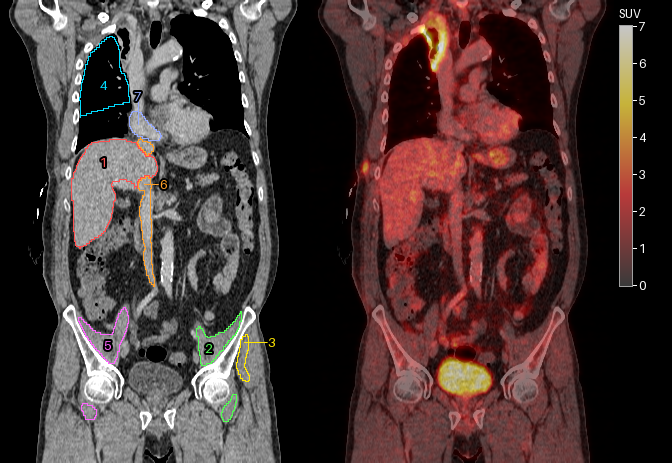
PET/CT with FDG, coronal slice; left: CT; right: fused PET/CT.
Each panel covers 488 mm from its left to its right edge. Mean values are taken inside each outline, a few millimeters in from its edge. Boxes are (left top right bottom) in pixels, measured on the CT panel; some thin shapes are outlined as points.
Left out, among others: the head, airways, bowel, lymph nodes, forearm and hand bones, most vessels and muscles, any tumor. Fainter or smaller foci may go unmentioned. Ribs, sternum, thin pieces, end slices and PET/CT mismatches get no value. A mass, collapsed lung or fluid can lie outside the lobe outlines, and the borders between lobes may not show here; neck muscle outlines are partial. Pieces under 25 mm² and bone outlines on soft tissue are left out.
The plane lies in the middle of the trunk.
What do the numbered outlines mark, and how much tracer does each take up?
1: liver, SUVmean 2.4
2: left iliopsoas, SUVmean 1.0
3: left gluteus minimus, SUVmean 1.0
4: right upper lobe, SUVmean 0.4, well below the liver
5: right iliopsoas, SUVmean 1.1
6: inferior vena cava, SUVmean 1.6, below the liver
7: right atrium, SUVmean 1.5, below the liver
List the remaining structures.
Urinary bladder: (129 358 181 393); peak SUV 6.9 in this picture
Left lower lobe: outline 223,124 242,124 247,136 241,130 238,130 237,128 231,128 230,126 224,126 223,128 212,130 213,127 222,126
Right lower lobe: (97 133 122 140)
Right middle lobe: (76 103 130 151); SUVmean 0.5, well below the liver
Left upper lobe: (170 13 242 128); SUVmean 0.4, well below the liver
Pancreas: (196 174 218 186); SUVmean 1.5, below the liver
Stomach: (168 146 207 170); SUVmean 2.5; in or next to it: peak SUV 4.3 in this picture
Myocardium: outline 186,107 198,107 209,114 209,132 205,138 194,143 177,143 171,140 171,133 179,139 190,139 197,135 202,128 200,116 194,111 184,111; SUVmean 2.1, similar to the liver
Left atrium: (152 103 182 132); SUVmean 1.4, below the liver
Left ventricle: (172 111 201 138); SUVmean 2.1, similar to the liver
Aorta: (160 229 173 282) and (146 43 181 72); SUVmean 1.6, below the liver
Left common iliac artery: (165 281 171 297)
Left iliac artery: (191 330 197 340)
Right common iliac artery: outline 156,287 158,289 156,293 148,300 145,305 141,307 137,314 137,306 141,300 145,297 146,294 148,294
Right iliac artery: (122 339 127 346)
Left iliac vein: (193 351 198 363)
Right iliac vein: (120 345 128 357)
Portal and splenic vein: (112 180 133 188) and (186 184 192 190)
Pulmonary artery: (151 69 175 98); SUVmean 1.6, below the liver
Left gluteus medius: (248 328 260 376); SUVmean 1.0
Right gluteus medius: (53 334 68 378); SUVmean 0.9
Right gluteus minimus: (67 326 79 378); SUVmean 0.9
Left ilium and acetabulum: outline 248,306 252,309 255,318 242,332 227,376 225,378 220,376 212,378 206,385 201,386 200,396 195,396 191,383 193,377 199,369 215,362 228,346 231,339 236,335 245,307; SUVmean 1.2
Left pubic bone: (163 409 174 428); SUVmean 1.5
Right ilium and acetabulum: outline 70,304 74,309 76,321 86,340 89,341 89,344 99,356 119,371 123,383 122,391 117,398 114,385 111,386 112,389 107,381 88,376 85,360 73,328 63,316 63,311; SUVmean 1.2
Right pubic bone: (140 411 150 428); SUVmean 1.2
Left clavicle: (202 0 211 8)
Right clavicle: (99 13 107 23); SUVmean 0.6
Left femur: (203 379 228 402); SUVmean 0.5
Right femur: (84 375 112 402); SUVmean 0.6
Left humerus: (240 0 264 18); SUVmean 0.5
Right humerus: (38 0 66 29); SUVmean 0.3
Vertebra: (149 2 157 6)
Right ribs: (102 26 115 33) and (84 43 91 51) and (76 60 82 68) and (75 75 80 83) and (73 92 78 102) and (73 111 78 125) and (71 137 76 151) and (65 167 70 179) and (64 199 69 209)
Left ribs: (193 9 206 16) and (219 21 227 29) and (229 34 235 42) and (234 51 241 61) and (239 71 244 81) and (242 94 247 108) and (243 122 250 134) and (253 152 258 164) and (259 187 261 200)
An area of increased uptake lies in the chest, right of the midline, next to the right upper lobe, covering (110 17 137 70); peak above SUV 7, the top of the scale.
There is increased uptake outside the named organs at (54 165 57 170) (peak SUV 4.3 in this picture).